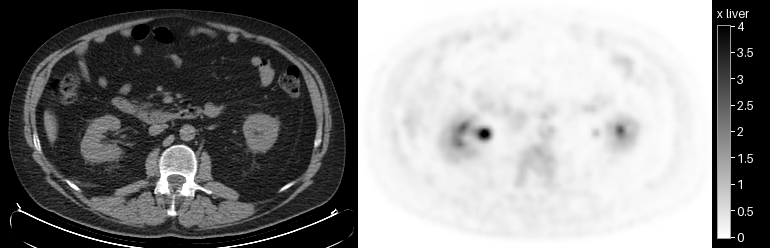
PET/CT with FDG, axial view; left: CT; right: PET, darker meaning more uptake.
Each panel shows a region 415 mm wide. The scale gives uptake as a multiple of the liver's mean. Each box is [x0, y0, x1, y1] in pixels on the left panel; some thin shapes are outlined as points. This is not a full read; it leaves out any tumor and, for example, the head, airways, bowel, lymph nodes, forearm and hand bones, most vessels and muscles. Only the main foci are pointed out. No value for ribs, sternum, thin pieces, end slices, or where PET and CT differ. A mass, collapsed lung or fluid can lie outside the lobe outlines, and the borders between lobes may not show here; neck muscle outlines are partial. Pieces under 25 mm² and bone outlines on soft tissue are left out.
Abdominal level.
Structures:
Left kidney: [242, 113, 278, 152]; about 1.1 x liver
Right kidney: [81, 115, 121, 162]; about 1.2 x liver
Liver: [44, 112, 57, 141]
Aorta: [180, 124, 194, 140]; about 0.8 x liver
IVC: [149, 124, 166, 135]
Left paraspinal muscles: [180, 194, 247, 226]; about 0.3 x liver
Right paraspinal muscles: [95, 192, 165, 223]; about 0.3 x liver
Left psoas muscle: [200, 155, 209, 180]
Right psoas muscle: [146, 152, 156, 175]
Vertebrae (parts of two levels): [154, 145, 210, 196] and [161, 187, 168, 194] and [180, 190, 186, 195] and [168, 203, 175, 215]; about 0.9 x liver
Right ribs: [34, 138, 39, 150] and [66, 180, 77, 189]
Left rib: [281, 183, 293, 190]
Increased uptake in or close to the left kidney lies at [259, 126, 265, 134]; up to 2.8 x liver. Increased uptake in or close to the right kidney lies at [99, 141, 103, 145], [100, 123, 108, 132] and [119, 128, 132, 139]; brightest of these: peak above the display maximum of 4 x liver.